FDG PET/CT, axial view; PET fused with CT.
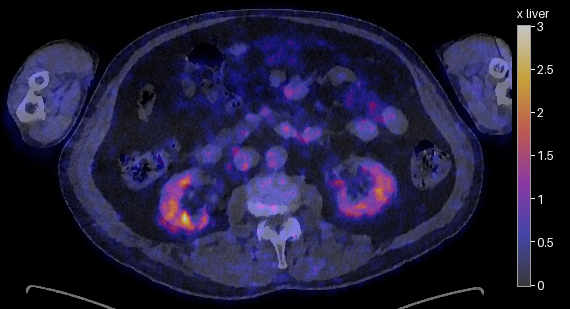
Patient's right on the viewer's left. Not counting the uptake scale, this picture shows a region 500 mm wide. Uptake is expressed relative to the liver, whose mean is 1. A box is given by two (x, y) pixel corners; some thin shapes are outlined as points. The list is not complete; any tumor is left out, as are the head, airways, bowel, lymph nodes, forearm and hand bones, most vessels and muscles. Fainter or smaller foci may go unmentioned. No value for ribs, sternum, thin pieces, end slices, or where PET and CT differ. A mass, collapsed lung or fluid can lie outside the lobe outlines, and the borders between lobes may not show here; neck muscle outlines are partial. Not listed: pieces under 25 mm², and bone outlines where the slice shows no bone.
Abdominal level.
[{"structure": "left kidney", "location": "(336, 156)-(395, 213)"}, {"structure": "right kidney", "location": "(159, 168)-(208, 228)"}, {"structure": "pancreas", "location": "(219, 123)-(249, 142)", "uptake": "mean uptake 0.5 times the liver's"}, {"structure": "aorta", "location": "(265, 145)-(287, 167)", "uptake": "mean uptake 0.7 times the liver's"}, {"structure": "inferior vena cava", "location": "(235, 146)-(260, 168)", "uptake": "mean uptake 0.7 times the liver's"}, {"structure": "left deep back muscles", "location": "(288, 231)-(367, 277)", "uptake": "mean uptake 0.3 times the liver's"}, {"structure": "right deep back muscles", "location": "(192, 241)-(274, 283)", "uptake": "mean uptake 0.3 times the liver's"}, {"structure": "left psoas", "location": "(301, 183)-(319, 216)", "uptake": "mean uptake 0.2 times the liver's"}, {"structure": "right psoas", "location": "(228, 191)-(243, 227)", "uptake": "mean uptake 0.1 times the liver's"}, {"structure": "vertebrae (parts of two levels)", "location": "(248, 203)-(285, 216) and (289, 218)-(300, 236) and outline (288, 223) (293, 226) (294, 234) (283, 243) (285, 267) (280, 268) (274, 243) (270, 239) (264, 239) (263, 229) (268, 228) (277, 235) and (257, 223)-(263, 239)", "uptake": "mean uptake 0.3 times the liver's"}]
Increased uptake in or close to the right kidney lies at (181, 213)-(189, 225); peak above 3 times the liver's mean, the top of the scale.